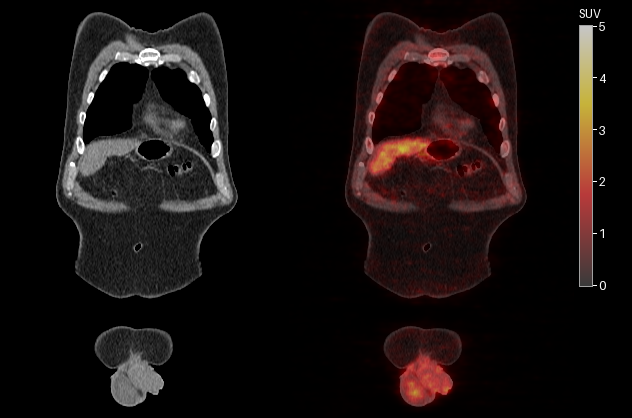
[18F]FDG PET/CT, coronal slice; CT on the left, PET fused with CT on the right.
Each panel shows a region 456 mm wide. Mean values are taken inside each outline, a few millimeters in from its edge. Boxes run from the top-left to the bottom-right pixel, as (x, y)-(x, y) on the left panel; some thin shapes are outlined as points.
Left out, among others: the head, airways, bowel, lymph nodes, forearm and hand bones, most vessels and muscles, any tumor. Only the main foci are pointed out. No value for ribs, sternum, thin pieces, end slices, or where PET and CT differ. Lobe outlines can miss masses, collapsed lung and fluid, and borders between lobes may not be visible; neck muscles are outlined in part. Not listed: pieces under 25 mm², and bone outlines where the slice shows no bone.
The plane lies in the front part of the trunk.
[{"structure": "liver", "location": "(80, 139)-(139, 173)", "uptake": "SUVmean about 2.5"}, {"structure": "right middle lobe", "location": "(84, 92)-(139, 141)", "uptake": "SUVmean about 0.3, well below the liver"}, {"structure": "left upper lobe", "location": "(152, 69)-(212, 149)", "uptake": "SUVmean about 0.4, well below the liver"}, {"structure": "right upper lobe", "location": "(98, 64)-(147, 93)", "uptake": "SUVmean about 0.3, well below the liver"}, {"structure": "stomach", "location": "(135, 139)-(172, 160)", "uptake": "SUVmean about 0.9, well below the liver"}, {"structure": "myocardium", "location": "(176, 118)-(184, 126)"}, {"structure": "right ventricle", "location": "(146, 111)-(175, 130)"}, {"structure": "sternum", "location": "(137, 49)-(160, 65)"}, {"structure": "right ribs", "location": "(99, 71)-(106, 81) and (87, 94)-(93, 102) and (80, 112)-(84, 123) and (76, 137)-(83, 151)"}, {"structure": "left ribs", "location": "(190, 71)-(198, 81) and (204, 94)-(208, 106) and (211, 118)-(215, 130) and (212, 141)-(219, 155)"}]